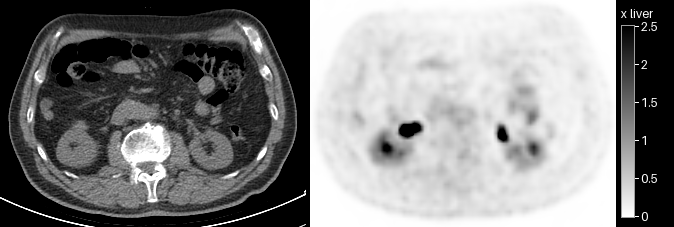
FDG PET/CT, transverse slice; CT on the left, PET in inverted gray scale on the right.
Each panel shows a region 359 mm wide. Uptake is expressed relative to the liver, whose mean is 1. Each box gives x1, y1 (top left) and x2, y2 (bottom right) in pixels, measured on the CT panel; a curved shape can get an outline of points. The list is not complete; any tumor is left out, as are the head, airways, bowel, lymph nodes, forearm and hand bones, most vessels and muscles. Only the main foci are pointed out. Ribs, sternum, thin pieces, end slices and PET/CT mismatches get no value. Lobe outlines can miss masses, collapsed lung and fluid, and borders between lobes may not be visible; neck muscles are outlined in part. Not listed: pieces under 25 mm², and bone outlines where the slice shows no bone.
The slice passes through the abdomen.
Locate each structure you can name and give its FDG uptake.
On this slice:
Left kidney: x1=189 y1=130 x2=232 y2=168; mean uptake 1.1 times the liver's
Right kidney: x1=57 y1=130 x2=98 y2=167; mean uptake 1.2 times the liver's
Aorta: x1=145 y1=109 x2=157 y2=117 and x1=132 y1=104 x2=141 y2=113
Inferior vena cava: x1=112 y1=101 x2=133 y2=123; mean uptake 0.7 times the liver's
Left deep back muscles: x1=158 y1=173 x2=218 y2=203; mean uptake 0.3 times the liver's
Right deep back muscles: x1=78 y1=179 x2=146 y2=205; mean uptake 0.4 times the liver's
Left psoas: x1=172 y1=135 x2=187 y2=164; mean uptake 0.2 times the liver's
Right psoas: x1=108 y1=135 x2=124 y2=168; mean uptake 0.3 times the liver's
Vertebrae (parts of two levels): x1=121 y1=128 x2=161 y2=183 and x1=158 y1=147 x2=168 y2=160 and x1=155 y1=164 x2=165 y2=175 and x1=139 y1=173 x2=161 y2=201
Right ribs: x1=27 y1=107 x2=32 y2=121 and x1=38 y1=145 x2=45 y2=159 and x1=65 y1=172 x2=76 y2=177
Left ribs: x1=270 y1=104 x2=277 y2=119 and x1=257 y1=147 x2=266 y2=159 and x1=223 y1=171 x2=237 y2=178
Increased uptake in or close to the left kidney lies at x1=188 y1=127 x2=197 y2=141; peak above 2.5 times the liver's mean, the top of the scale. On PET there is increased uptake at x1=72 y1=142 x2=81 y2=153, in or next to the right kidney (peak above 2.5 times the liver's mean, the top of the scale).
There is also increased uptake at x1=89 y1=122 x2=110 y2=137 (peak above 2.5 times the liver's mean, the top of the scale).